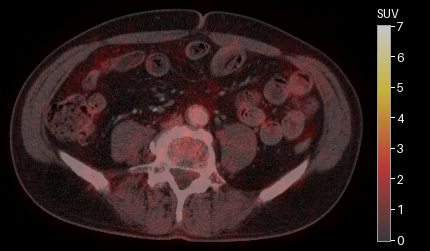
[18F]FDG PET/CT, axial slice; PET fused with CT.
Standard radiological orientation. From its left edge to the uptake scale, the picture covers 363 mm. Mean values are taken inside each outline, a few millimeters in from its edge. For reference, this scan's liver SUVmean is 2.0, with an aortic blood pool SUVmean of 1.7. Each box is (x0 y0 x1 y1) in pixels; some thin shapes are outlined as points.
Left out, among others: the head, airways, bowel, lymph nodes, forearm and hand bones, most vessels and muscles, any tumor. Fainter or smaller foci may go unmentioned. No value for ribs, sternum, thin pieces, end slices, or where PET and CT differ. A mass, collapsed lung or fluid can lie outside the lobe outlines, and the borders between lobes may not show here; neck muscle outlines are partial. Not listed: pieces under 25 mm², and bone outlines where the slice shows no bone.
Lower abdomen, at the iliac crests.
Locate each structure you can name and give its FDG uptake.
On this slice:
- Aorta: (190 107 204 121)
- Left common iliac artery: (201 115 208 123)
- Inferior vena cava: (173 116 181 123)
- Left deep back muscles: (187 193 249 234); SUVmean 0.6
- Right deep back muscles: (112 181 174 229); SUVmean 0.6
- Left psoas: (219 125 255 171); SUVmean 0.7
- Right psoas: (112 122 151 160); SUVmean 0.6
- Left ilium: outline 306,159 308,163 305,171 288,188 269,200 256,200 262,190 268,189; SUVmean 0.8
- Right ilium: outline 59,150 100,172 109,184 107,192 99,192 91,181 76,174 62,160; SUVmean 0.7
- Vertebra: outline 175,127 186,127 192,132 203,130 211,136 214,166 224,181 215,188 209,185 204,191 187,195 181,206 180,220 176,217 178,198 168,180 150,185 148,172 130,171 136,165 154,161 156,155 150,144 155,144; SUVmean 1.0